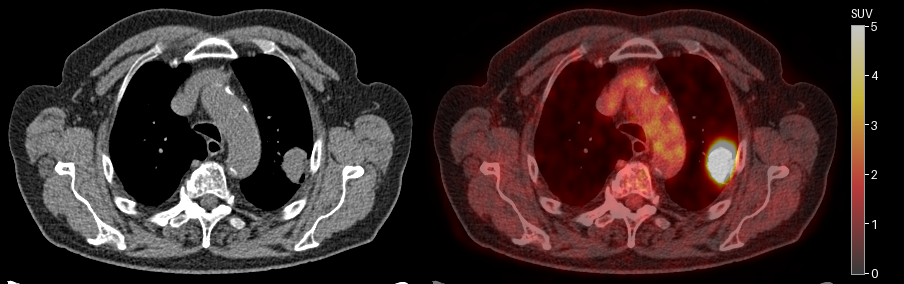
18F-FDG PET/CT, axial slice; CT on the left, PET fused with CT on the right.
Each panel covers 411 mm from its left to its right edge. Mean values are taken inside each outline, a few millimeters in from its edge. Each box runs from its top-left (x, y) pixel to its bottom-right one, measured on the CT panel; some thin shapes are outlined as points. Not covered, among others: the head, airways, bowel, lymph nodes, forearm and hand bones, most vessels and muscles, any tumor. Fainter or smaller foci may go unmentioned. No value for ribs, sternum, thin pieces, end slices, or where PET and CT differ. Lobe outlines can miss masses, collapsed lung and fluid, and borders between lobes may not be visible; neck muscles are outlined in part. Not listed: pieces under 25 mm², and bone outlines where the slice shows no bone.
Thoracic level.
Outlined structures:
- Left lower lobe: (241, 179) to (296, 208); SUVmean 0.7
- Left upper lobe: (233, 56) to (311, 187); SUVmean 0.6
- Right upper lobe: (110, 63) to (206, 204); SUVmean 0.6
- Aorta: (203, 85) to (260, 178); SUVmean 2.1
- Left deep back muscles: (213, 222) to (248, 247); SUVmean 0.7
- Right deep back muscles: (164, 220) to (200, 245); SUVmean 0.8
- Left scapula: outline (346, 166) (360, 166) (363, 173) (345, 182) (341, 205) (316, 224) (313, 238) (317, 244) (296, 249) (295, 245) (316, 220) (339, 203) (343, 192) (342, 172); SUVmean 0.8
- Right scapula: outline (59, 162) (73, 164) (75, 190) (103, 222) (123, 236) (123, 248) (111, 240) (98, 244) (88, 241) (98, 233) (96, 221) (88, 207) (75, 196) (71, 177) (56, 171); SUVmean 1.1
- Sternum: (186, 37) to (236, 60)
- Vertebrae (parts of two levels): (188, 163) to (228, 198) and (189, 202) to (202, 208) and (213, 205) to (228, 210) and outline (187, 208) (203, 209) (206, 213) (229, 208) (229, 212) (218, 219) (209, 231) (209, 244) (206, 247) (203, 245) (203, 225) (199, 218) (186, 212) and (170, 213) to (189, 225) and (230, 219) to (243, 227); SUVmean 1.8
- Right ribs: outline (152, 49) (156, 51) (155, 56) (135, 69) (118, 101) (119, 91) (130, 68) (136, 60) (145, 56) and (103, 156) to (112, 182) and outline (181, 191) (184, 191) (189, 197) (186, 206) (163, 225) (152, 221) (152, 218) (172, 209) (180, 202) and (116, 199) to (135, 213)
- Left ribs: (275, 49) to (296, 73) and (310, 142) to (320, 173) and (227, 195) to (233, 206) and (283, 200) to (303, 218)
A focus of increased uptake lies in the left lung field, in or next to the left upper lobe, at (281, 140) to (311, 183); peak above SUV 5, the top of the scale.